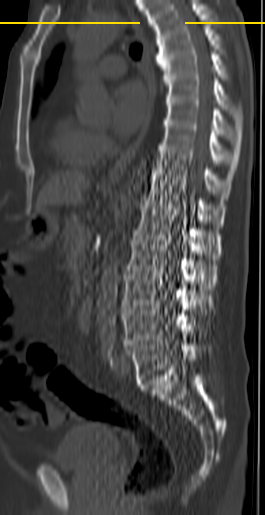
The yellow line on this side view shows where the following axial slice lies.
Level: T5.
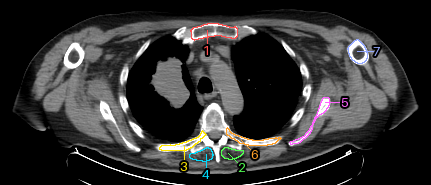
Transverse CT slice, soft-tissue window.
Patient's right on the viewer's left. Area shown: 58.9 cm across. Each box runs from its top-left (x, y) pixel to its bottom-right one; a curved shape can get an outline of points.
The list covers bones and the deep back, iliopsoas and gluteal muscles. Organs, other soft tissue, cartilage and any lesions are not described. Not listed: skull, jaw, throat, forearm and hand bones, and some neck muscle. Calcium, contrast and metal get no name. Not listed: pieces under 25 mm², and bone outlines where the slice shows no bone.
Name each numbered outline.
1: sternum
2: left deep back muscles
3: right 6th rib
4: right deep back muscles
5: left scapula
6: left 6th rib
7: left humerus
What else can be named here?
T5 vertebra: (202, 105) to (225, 131) and (204, 141) to (225, 161)
Part of T6: (191, 145) to (203, 152) and (229, 143) to (240, 149) and (219, 136) to (226, 142) and (204, 137) to (211, 142)
Left 2nd rib: (282, 42) to (294, 56)
Left 3rd rib: (301, 65) to (307, 77)
Left 4th rib: (303, 86) to (309, 100)
Left 5th rib: (291, 110) to (302, 126)
Right 2nd rib: (136, 42) to (148, 57)
Right 3rd rib: (121, 68) to (127, 84)
Right 4th rib: (120, 97) to (128, 112)
Right 5th rib: (130, 123) to (143, 137)
Right humerus: (65, 42) to (84, 67)
Right scapula: outline (102, 100) (107, 103) (121, 134) (126, 140) (138, 147) (139, 149) (137, 150) (130, 147) (120, 134) (115, 124) (110, 119) (105, 118) (103, 116) (100, 110) (100, 102)